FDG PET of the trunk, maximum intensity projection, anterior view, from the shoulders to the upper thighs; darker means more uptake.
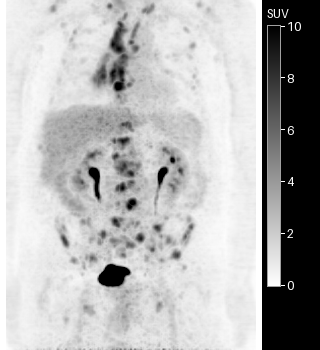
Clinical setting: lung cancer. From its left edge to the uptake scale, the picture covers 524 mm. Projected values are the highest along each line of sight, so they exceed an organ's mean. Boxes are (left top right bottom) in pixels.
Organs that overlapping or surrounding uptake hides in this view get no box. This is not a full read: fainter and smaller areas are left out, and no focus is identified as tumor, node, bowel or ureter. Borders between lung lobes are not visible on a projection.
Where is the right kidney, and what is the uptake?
At (69 140 109 201); peak over SUV 10, where the scale ends.
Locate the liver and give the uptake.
At (43 104 154 198); projected value about SUV 3.2.
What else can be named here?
Heart: (101 64 180 116); peak SUV 3.5 in this picture
Spleen: (149 106 204 156); projected value about SUV 2.0
Left kidney: (153 139 192 203); peak over SUV 10, where the scale ends
Urinary bladder: (96 262 139 293); peak over SUV 10, where the scale ends
An area of increased uptake lies in the chest, near the midline, covering (91 20 140 99); peak over SUV 10, where the scale ends. Focal uptake over the spine, at (123 197 139 211): peak over SUV 10, where the scale ends. A focus of increased uptake lies over the spine, at (114 179 135 193); peak over SUV 10, where the scale ends. Focal uptake over the spine, at (116 136 131 150): peak SUV 9.6 in this picture. An area of increased uptake lies over the spine, covering (111 151 141 178); peak SUV 9.1 in this picture. There is a focus of increased uptake over the sacrum (peak SUV 9.0 in this picture), at (134 232 145 243).